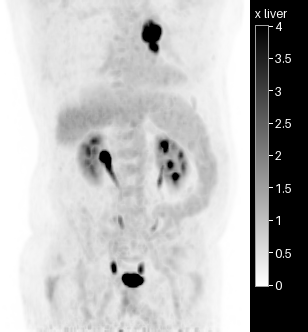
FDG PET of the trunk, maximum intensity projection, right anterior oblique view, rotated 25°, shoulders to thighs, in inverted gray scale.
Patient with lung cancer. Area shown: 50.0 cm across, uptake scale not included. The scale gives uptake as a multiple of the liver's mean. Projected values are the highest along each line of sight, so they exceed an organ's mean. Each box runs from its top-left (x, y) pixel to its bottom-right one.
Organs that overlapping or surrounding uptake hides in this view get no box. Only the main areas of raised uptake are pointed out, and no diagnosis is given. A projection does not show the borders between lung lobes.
The liver is at (55, 89) to (175, 160), projected value about 1.1 x the liver's mean. Spleen, (142, 91) to (207, 157), projected value about 0.9 x the liver's mean. Left kidney (151, 131) to (190, 190): peak above 4 times the liver's mean, the top of the scale. The right kidney is at (77, 131) to (116, 190), peak above 4 times the liver's mean, the top of the scale. The urinary bladder is at (118, 271) to (147, 290), peak above 4 times the liver's mean, the top of the scale.
Increased uptake in the left lung field, in or next to the left upper lobe covers (140, 17) to (163, 55) (peak above 4 times the liver's mean, the top of the scale).
Further increased uptake at (109, 261) to (118, 275), (137, 264) to (144, 275) and (156, 174) to (162, 185) (brightest of these: peak above 4 times the liver's mean, the top of the scale) lies outside the named organs, though on this projection it may overlap them.